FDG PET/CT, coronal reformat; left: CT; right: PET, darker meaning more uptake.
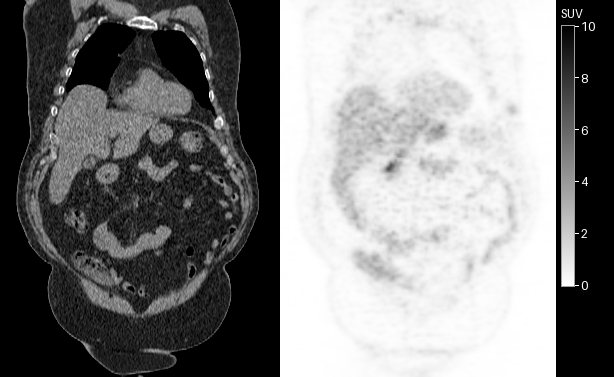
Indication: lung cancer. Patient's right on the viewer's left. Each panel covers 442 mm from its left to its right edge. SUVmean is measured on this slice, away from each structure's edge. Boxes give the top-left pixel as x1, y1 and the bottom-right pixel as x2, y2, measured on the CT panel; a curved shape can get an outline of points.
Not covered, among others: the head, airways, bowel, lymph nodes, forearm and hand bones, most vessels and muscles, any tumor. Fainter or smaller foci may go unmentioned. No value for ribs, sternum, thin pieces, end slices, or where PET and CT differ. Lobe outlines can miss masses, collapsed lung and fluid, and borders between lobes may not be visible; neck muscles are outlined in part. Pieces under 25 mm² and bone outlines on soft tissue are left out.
The plane lies in the front part of the trunk.
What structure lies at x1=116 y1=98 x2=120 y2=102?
Right atrium.
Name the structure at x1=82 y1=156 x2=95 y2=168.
Gallbladder, mean SUV 1.6, below the liver.
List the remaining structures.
Sternum: x1=128 y1=17 x2=156 y2=29
Upper lobe of the left lung: x1=152 y1=32 x2=212 y2=110; mean SUV 0.3, well below the liver
Middle lobe of the right lung: x1=66 y1=64 x2=114 y2=89; mean SUV 0.6, well below the liver
Portal or splenic vein: x1=110 y1=133 x2=115 y2=138
Stomach with its contents: x1=148 y1=124 x2=172 y2=143 and x1=102 y1=163 x2=119 y2=181; mean SUV 3.1; within 1 cm of its outline or inside it: SUV up to 6.9 here
Heart muscle: x1=155 y1=81 x2=191 y2=115; mean SUV 1.5, below the liver
Left ventricle: x1=165 y1=86 x2=187 y2=110; mean SUV 1.6, below the liver
Upper lobe of the right lung: x1=76 y1=24 x2=134 y2=67; mean SUV 0.4, well below the liver
Right ribs: x1=98 y1=17 x2=106 y2=23 and x1=84 y1=36 x2=89 y2=40 and x1=72 y1=49 x2=78 y2=55 and x1=65 y1=68 x2=71 y2=76 and x1=59 y1=86 x2=62 y2=93 and x1=51 y1=107 x2=56 y2=115 and x1=49 y1=133 x2=54 y2=140
Right ventricle: x1=122 y1=68 x2=168 y2=115; mean SUV 1.6, below the liver
Liver: x1=49 y1=84 x2=157 y2=203; mean SUV 2.3
Left ribs: x1=189 y1=38 x2=195 y2=44 and x1=200 y1=53 x2=204 y2=61 and x1=204 y1=69 x2=208 y2=78 and x1=208 y1=92 x2=212 y2=100 and x1=214 y1=118 x2=222 y2=125